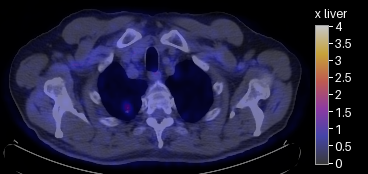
PET/CT with FDG, axial view; fused image.
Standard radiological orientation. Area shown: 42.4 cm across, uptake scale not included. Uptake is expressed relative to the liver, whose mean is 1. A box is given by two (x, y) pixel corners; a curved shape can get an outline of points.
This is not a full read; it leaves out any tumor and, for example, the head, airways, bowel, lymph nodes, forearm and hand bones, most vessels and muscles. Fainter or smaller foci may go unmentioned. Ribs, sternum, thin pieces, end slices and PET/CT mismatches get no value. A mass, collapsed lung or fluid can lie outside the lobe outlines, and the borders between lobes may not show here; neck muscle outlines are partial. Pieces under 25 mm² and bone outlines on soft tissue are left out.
Lower neck and top of the chest.
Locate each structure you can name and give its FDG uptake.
[{"structure": "left upper lobe", "location": "(167, 61)-(212, 120)", "uptake": "mean uptake 0.3 times the liver's"}, {"structure": "right upper lobe", "location": "(99, 63)-(145, 119)", "uptake": "mean uptake 0.3 times the liver's"}, {"structure": "left thyroid lobe", "location": "(156, 43)-(164, 52)"}, {"structure": "right thyroid lobe", "location": "(135, 40)-(150, 55)"}, {"structure": "left deep back muscles", "location": "(164, 126)-(185, 144)", "uptake": "mean uptake 0.4 times the liver's"}, {"structure": "right deep back muscles", "location": "(131, 124)-(155, 143)", "uptake": "mean uptake 0.4 times the liver's"}, {"structure": "left clavicle", "location": "(161, 30)-(190, 51)", "uptake": "mean uptake 0.5 times the liver's"}, {"structure": "right clavicle", "location": "(116, 29)-(140, 47)", "uptake": "mean uptake 0.6 times the liver's"}, {"structure": "left humerus", "location": "(255, 75)-(271, 91)"}, {"structure": "left scapula", "location": "outline (253, 79) (263, 84) (269, 92) (266, 98) (257, 102) (257, 106) (264, 115) (261, 131) (257, 135) (254, 134) (255, 118) (249, 107) (243, 107) (231, 116) (234, 106) (247, 92) (249, 83)", "uptake": "mean uptake 0.4 times the liver's"}, {"structure": "right scapula", "location": "outline (53, 78) (64, 81) (74, 108) (82, 113) (85, 119) (65, 111) (60, 118) (61, 136) (55, 135) (56, 123) (52, 113) (55, 102) (44, 91) (45, 82)", "uptake": "mean uptake 0.5 times the liver's"}, {"structure": "vertebrae (parts of three levels)", "location": "(148, 82)-(169, 97) and (147, 98)-(170, 113) and (150, 119)-(155, 122) and (164, 119)-(171, 122) and outline (147, 121) (157, 124) (162, 122) (171, 122) (169, 125) (165, 126) (160, 133) (160, 139) (162, 142) (160, 147) (156, 132) and (137, 127)-(143, 130)", "uptake": "mean uptake 0.6 times the liver's"}, {"structure": "right ribs", "location": "(99, 54)-(112, 71) and (90, 92)-(100, 103) and (139, 99)-(146, 112) and (102, 118)-(116, 125)"}, {"structure": "left ribs", "location": "(193, 57)-(208, 70) and (213, 83)-(222, 94) and (206, 108)-(218, 120)"}]